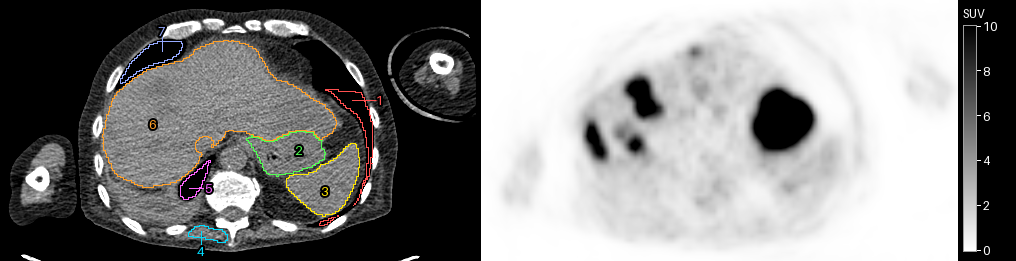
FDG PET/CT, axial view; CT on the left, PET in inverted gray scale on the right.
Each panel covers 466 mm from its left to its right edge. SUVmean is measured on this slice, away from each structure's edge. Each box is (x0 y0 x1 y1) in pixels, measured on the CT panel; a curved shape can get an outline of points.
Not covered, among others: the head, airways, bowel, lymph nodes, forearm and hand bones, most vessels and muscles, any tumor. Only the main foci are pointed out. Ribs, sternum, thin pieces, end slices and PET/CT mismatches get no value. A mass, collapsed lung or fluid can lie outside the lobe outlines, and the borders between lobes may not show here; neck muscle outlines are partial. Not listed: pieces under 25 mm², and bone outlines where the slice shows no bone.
Level of the lung bases and upper abdomen.
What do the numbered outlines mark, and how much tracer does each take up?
1: left lower lobe
2: stomach, SUVmean about 5.8; within 1 cm of its outline or inside it: peak over SUV 10, where the scale ends
3: spleen, SUVmean about 2.0
4: right deep back muscles, SUVmean about 1.3
5: right lower lobe
6: liver, SUVmean about 4.1 outside the foci
7: right middle lobe, SUVmean about 0.3
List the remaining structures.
Left upper lobe: (297 41 361 91); SUVmean about 0.3
Aorta: (220 146 247 170); SUVmean about 1.8
Inferior vena cava: (196 137 212 153)
Left deep back muscles: (239 225 279 244); SUVmean about 1.3
Left humerus: (430 53 453 74); SUVmean about 0.7
Right humerus: (26 167 48 191); SUVmean about 1.0
Vertebra: (206 172 258 210) and (217 220 247 245); SUVmean about 2.1
Right ribs: (108 66 122 91) and (94 115 101 136) and (96 154 102 174) and (99 185 108 205) and (122 217 144 233) and (166 226 184 233)
Left ribs: (345 61 362 85) and (370 108 378 125) and (373 148 378 168) and (360 181 370 202) and (323 215 345 231) and (274 221 296 230)
There is a focus of increased uptake in the liver (peak over SUV 10, where the scale ends), at (141 73 183 121). A focus of increased uptake lies in the liver, at (102 117 127 163); peak over SUV 10, where the scale ends. A focus of increased uptake lies in the liver, at (134 123 165 156); peak over SUV 10, where the scale ends. Focal uptake in the liver, at (208 47 220 57): peak SUV 6.1 in this picture.